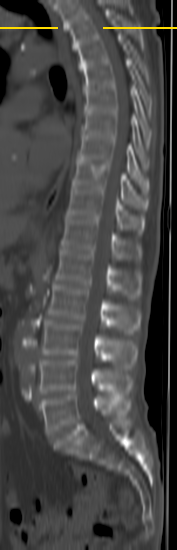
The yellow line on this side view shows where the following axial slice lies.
The line crosses the T4 vertebral body.
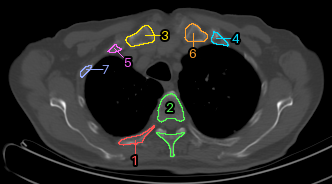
Transverse CT slice, bone window.
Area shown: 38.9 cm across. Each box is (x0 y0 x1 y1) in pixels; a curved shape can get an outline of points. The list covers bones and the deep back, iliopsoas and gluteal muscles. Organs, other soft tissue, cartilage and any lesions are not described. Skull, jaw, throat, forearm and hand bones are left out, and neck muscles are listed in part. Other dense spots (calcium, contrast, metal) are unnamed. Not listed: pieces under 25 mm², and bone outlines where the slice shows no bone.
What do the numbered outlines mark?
1: right rib 5
2: T4
3: right clavicle
4: left rib 1
5: right rib 1
6: left clavicle
7: right rib 2
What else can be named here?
Part of T5: (191 139 200 145) and (177 128 184 132) and (156 129 165 132)
Left rib 2: (244 54 257 68)
Left rib 3: (262 82 266 94)
Left rib 4: (250 110 262 125)
Left rib 5: (209 137 240 145) and (188 124 200 140)
Right rib 3: (79 96 84 106)
Right rib 4: (89 122 97 132)
Sternum: (178 21 186 30)
Left scapula: outline 288,95 291,96 292,103 280,112 273,128 252,145 245,155 220,155 226,150 237,152 243,149 267,131 276,119 277,102
Right scapula: outline 51,92 64,100 69,123 90,143 112,154 118,152 122,157 109,158 103,155 71,128 63,112 50,104
Left paraspinal muscles: (175 138 196 154)
Right paraspinal muscles: (144 138 167 155)